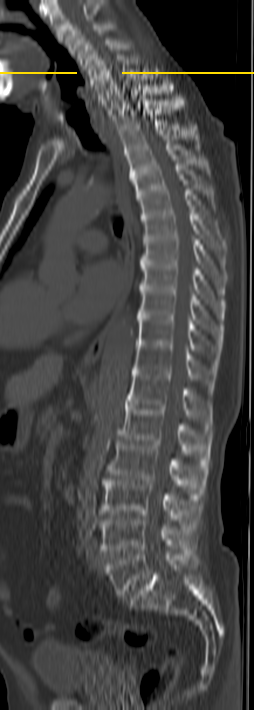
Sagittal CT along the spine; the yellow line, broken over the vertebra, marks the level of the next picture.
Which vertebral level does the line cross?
The line crosses the C5 vertebral body.
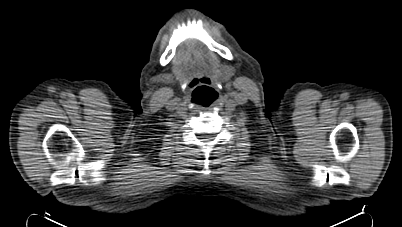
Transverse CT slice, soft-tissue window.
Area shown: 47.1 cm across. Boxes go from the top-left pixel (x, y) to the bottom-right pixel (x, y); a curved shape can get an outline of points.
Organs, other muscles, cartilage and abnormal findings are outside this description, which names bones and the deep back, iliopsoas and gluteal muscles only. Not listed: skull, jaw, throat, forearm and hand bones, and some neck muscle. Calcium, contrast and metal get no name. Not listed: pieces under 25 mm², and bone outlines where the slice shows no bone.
| Structure | Location |
|---|---|
| C5 vertebra | (188, 108) to (229, 132) |
| part of C6 | outline (192, 123) (198, 130) (193, 133) (194, 136) (202, 143) (211, 143) (221, 132) (229, 133) (227, 139) (223, 138) (215, 142) (207, 153) (207, 173) (203, 172) (206, 159) (203, 147) (197, 143) (186, 143) (183, 137) (186, 131) (193, 130) (189, 125) |
| left clavicle | (316, 166) to (326, 184) |
| right clavicle | (79, 161) to (103, 182) |
| left humerus | (330, 121) to (357, 161) |
| right humerus | (43, 124) to (83, 168) |
| left scapula | (327, 163) to (348, 183) |
| right scapula | (51, 162) to (80, 183) |
| left deep back muscles (part) | (213, 146) to (231, 171) |
| right deep back muscles (part) | (173, 147) to (198, 170) |